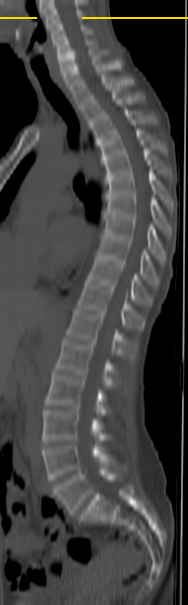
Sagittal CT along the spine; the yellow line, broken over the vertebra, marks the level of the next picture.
The line runs through the body of C3.
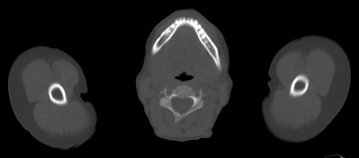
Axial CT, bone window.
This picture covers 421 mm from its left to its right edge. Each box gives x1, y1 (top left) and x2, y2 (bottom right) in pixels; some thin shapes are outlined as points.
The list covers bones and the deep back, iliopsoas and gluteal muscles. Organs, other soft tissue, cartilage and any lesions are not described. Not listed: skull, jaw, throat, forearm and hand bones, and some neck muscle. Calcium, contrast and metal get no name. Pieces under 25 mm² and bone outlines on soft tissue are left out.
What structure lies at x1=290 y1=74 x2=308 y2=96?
Left humerus.
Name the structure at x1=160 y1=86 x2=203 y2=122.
C3 vertebra.
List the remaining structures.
Right humerus: x1=48 y1=82 x2=66 y2=105